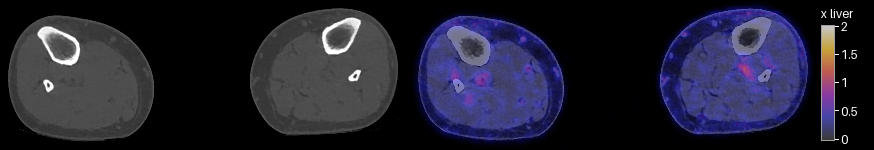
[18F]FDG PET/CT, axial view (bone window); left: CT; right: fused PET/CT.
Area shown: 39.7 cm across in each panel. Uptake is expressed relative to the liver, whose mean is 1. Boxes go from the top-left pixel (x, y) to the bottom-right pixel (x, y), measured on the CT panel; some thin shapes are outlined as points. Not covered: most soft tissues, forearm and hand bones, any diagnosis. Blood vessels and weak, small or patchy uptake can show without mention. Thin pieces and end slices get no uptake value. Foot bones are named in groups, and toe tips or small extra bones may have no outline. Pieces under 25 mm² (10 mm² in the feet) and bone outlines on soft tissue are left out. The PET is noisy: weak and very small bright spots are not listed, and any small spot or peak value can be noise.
Lower legs.
Outlined structures:
- Left fibula: (348, 68) to (361, 81)
- Right fibula: (43, 77) to (54, 92)
- Left tibia: (322, 16) to (361, 55); about 0.1 x liver
- Right tibia: (37, 25) to (80, 66); about 0.1 x liver